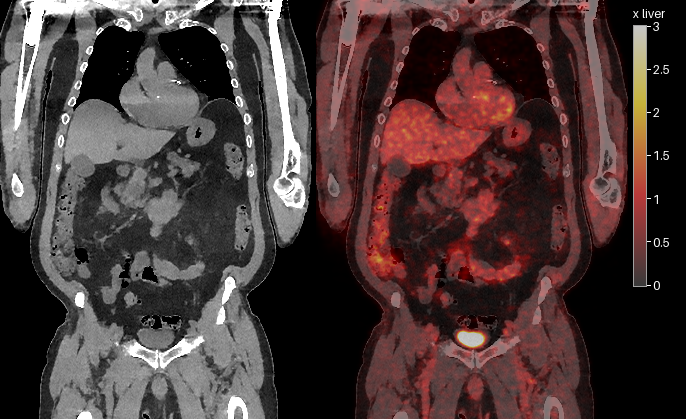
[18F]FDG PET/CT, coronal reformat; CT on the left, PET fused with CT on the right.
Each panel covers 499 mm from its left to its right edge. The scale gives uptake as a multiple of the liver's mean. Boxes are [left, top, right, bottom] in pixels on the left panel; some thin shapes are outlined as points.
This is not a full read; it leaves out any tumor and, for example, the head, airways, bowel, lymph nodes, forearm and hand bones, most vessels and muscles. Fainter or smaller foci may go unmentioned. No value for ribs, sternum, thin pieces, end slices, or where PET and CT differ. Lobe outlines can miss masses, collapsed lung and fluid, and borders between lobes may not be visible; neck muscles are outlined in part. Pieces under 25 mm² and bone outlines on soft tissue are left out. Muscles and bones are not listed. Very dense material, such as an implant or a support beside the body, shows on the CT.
The plane lies in the middle of the trunk.
Anatomy and uptake:
- Urinary bladder: [138, 329, 173, 348]; peak above 3 times the liver's mean, the top of the scale
- Gallbladder: [71, 153, 93, 175]; mean uptake 0.3 times the liver's
- Liver: [63, 99, 174, 163]; mean uptake on this slice 1.0 times the whole liver's mean
- Left lower lobe: [222, 93, 235, 102]
- Right middle lobe: [75, 74, 126, 110]; mean uptake 0.1 times the liver's
- Left upper lobe: [159, 25, 231, 99]; mean uptake 0.1 times the liver's
- Right upper lobe: [83, 25, 143, 77]; mean uptake 0.1 times the liver's
- Pancreas: [119, 171, 144, 207] and [168, 153, 199, 175]; mean uptake 0.6 times the liver's
- Stomach: [186, 116, 215, 144]; mean uptake 0.7 times the liver's
- Left thyroid lobe: [154, 3, 164, 9]
- Right thyroid lobe: [149, 3, 153, 9]
- Myocardium: outline 171,84 187,85 196,91 199,96 199,109 194,117 185,124 168,124 159,113 157,99 164,101 171,118 184,119 192,112 194,107 193,95 187,90 176,90 168,93 166,88; mean uptake 0.9 times the liver's
- Right atrium: [119, 76, 146, 120]; mean uptake 0.7 times the liver's
- Left ventricle: [159, 90, 193, 118]; mean uptake 1.0 times the liver's
- Right ventricle: [139, 99, 167, 127]; mean uptake 0.8 times the liver's
- Aorta: [136, 48, 157, 94]; mean uptake 0.6 times the liver's
- Left external iliac or femoral artery: [188, 320, 196, 325]
- Right external iliac artery: [110, 323, 116, 328]
- Left external iliac or femoral vein: [186, 325, 195, 335]
- Right external iliac or femoral vein: [115, 326, 123, 338]
- Portal and splenic vein: [168, 168, 178, 174] and [135, 168, 146, 174]
- Main pulmonary artery: [157, 60, 174, 85]; mean uptake 0.7 times the liver's